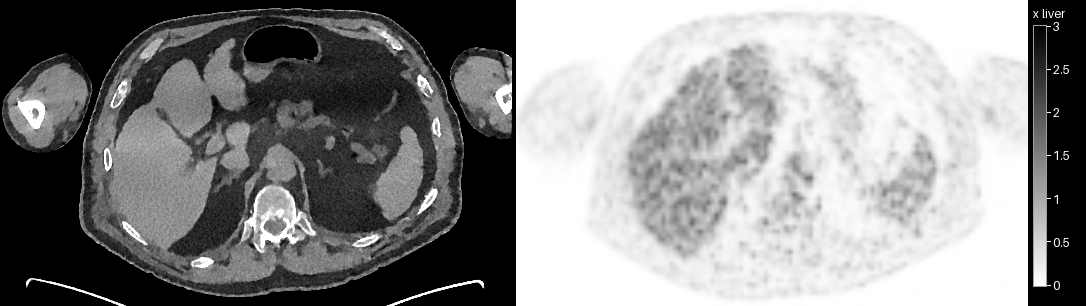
PET/CT with FDG, axial slice; CT on the left, PET in inverted gray scale on the right.
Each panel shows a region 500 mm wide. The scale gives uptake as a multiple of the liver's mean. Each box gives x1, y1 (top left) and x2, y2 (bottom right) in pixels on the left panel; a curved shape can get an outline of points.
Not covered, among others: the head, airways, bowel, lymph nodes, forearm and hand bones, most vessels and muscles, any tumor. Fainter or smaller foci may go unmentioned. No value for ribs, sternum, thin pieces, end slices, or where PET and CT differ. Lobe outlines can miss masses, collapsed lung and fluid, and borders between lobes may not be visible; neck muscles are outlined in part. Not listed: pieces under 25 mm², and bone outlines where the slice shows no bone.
Abdomen.
The left adrenal is at x1=318 y1=158 x2=326 y2=174. The right adrenal is at x1=216 y1=172 x2=237 y2=190. Liver x1=112 y1=39 x2=243 y2=248 and x1=226 y1=123 x2=249 y2=147: mean uptake on this slice 1.0 times the whole liver's mean. The pancreas is at x1=272 y1=99 x2=312 y2=116 and x1=373 y1=146 x2=387 y2=157, about 0.2 x liver. Spleen x1=376 y1=126 x2=423 y2=219: about 0.8 x liver. The stomach with its contents is at x1=241 y1=23 x2=321 y2=82, about 0.2 x liver. The aorta is at x1=265 y1=154 x2=295 y2=182, about 0.9 x liver. IVC, x1=221 y1=149 x2=248 y2=170, about 0.8 x liver. The portal or splenic vein is at x1=206 y1=134 x2=225 y2=154 and x1=350 y1=143 x2=374 y2=159, about 0.4 x liver. Left paraspinal muscles x1=283 y1=241 x2=354 y2=271: about 0.3 x liver. Right paraspinal muscles, x1=201 y1=247 x2=273 y2=280, about 0.2 x liver. Left humerus, x1=496 y1=83 x2=511 y2=113, about 0.2 x liver. The right humerus is at x1=18 y1=99 x2=45 y2=128, about 0.2 x liver. Vertebra x1=252 y1=186 x2=303 y2=251: about 0.7 x liver. The right ribs are at x1=111 y1=81 x2=125 y2=106 and x1=104 y1=149 x2=111 y2=169 and x1=123 y1=221 x2=145 y2=243 and x1=242 y1=221 x2=251 y2=237 and x1=191 y1=258 x2=213 y2=266. Left ribs at x1=417 y1=75 x2=431 y2=95 and x1=432 y1=118 x2=439 y2=135 and x1=418 y1=189 x2=437 y2=212 and x1=298 y1=214 x2=317 y2=234 and x1=354 y1=233 x2=379 y2=246.